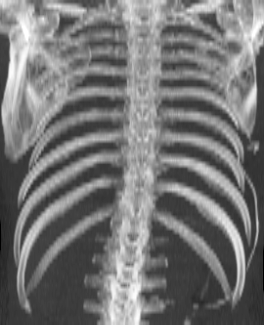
Thick-slab coronal CT projection of the posterior ribs.
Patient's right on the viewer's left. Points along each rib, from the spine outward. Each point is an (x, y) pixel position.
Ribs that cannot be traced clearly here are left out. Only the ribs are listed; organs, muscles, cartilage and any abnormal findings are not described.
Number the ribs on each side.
Right rib 1: (112, 10) (91, 12)
Right rib 2: (113, 20) (92, 22) (71, 29)
Right rib 3: (114, 37) (93, 37)
Right rib 4: (114, 53) (93, 54)
Right rib 5: (113, 72) (92, 69)
Right rib 6: (112, 93) (91, 92) (70, 96)
Right rib 7: (112, 114) (91, 116) (70, 122)
Right rib 8: (112, 137) (91, 139) (70, 147)
Right rib 9: (111, 158) (90, 160) (68, 174)
Right rib 10: (109, 180) (87, 189) (63, 205)
Right rib 11: (104, 213) (80, 227) (57, 246)
Right rib 12: (100, 239)
Left rib 1: (170, 12) (191, 12)
Left rib 2: (171, 23) (192, 26) (213, 32)
Left rib 3: (172, 41) (193, 41)
Left rib 4: (172, 55) (193, 55)
Left rib 5: (171, 72) (192, 72)
Left rib 6: (170, 93) (191, 93) (212, 98)
Left rib 7: (170, 112) (191, 114) (212, 121)
Left rib 8: (170, 137) (191, 139) (212, 147)
Left rib 9: (170, 160) (190, 164) (210, 176)
Left rib 10: (167, 185) (186, 193) (205, 206)
Left rib 11: (161, 218) (180, 228) (199, 244)
Left rib 12: (158, 241)